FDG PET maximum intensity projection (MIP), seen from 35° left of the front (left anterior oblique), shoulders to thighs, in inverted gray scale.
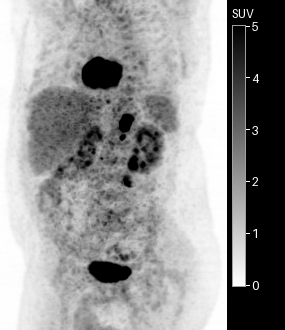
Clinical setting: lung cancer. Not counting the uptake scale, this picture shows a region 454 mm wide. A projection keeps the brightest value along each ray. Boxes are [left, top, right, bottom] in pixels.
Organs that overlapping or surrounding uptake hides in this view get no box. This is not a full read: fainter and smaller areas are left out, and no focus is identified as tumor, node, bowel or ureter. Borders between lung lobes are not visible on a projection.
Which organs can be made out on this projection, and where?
| Structure | Location | Uptake |
|---|---|---|
| liver | [24, 85, 112, 180] | projected value about SUV 2.9 |
| spleen | [136, 92, 180, 137] | projected value about SUV 2.6 |
| left kidney | [124, 119, 168, 179] | peak above SUV 5, the top of the scale |
| right kidney | [71, 120, 107, 179] | peak above SUV 5, the top of the scale |
| urinary bladder | [85, 259, 133, 284] | peak above SUV 5, the top of the scale |
An area of increased uptake lies in the chest, right of the midline, covering [81, 55, 123, 92]; peak above SUV 5, the top of the scale. There is a focus of increased uptake over the left adrenal gland (peak above SUV 5, the top of the scale), at [119, 134, 126, 141].
Further increased uptake at [126, 147, 139, 171] and [122, 175, 132, 187] (highest among them: peak above SUV 5, the top of the scale) lies outside the named organs, though on this projection it may overlap them. There is also increased uptake at [56, 167, 64, 172] on this projection (peak above SUV 5, the top of the scale).